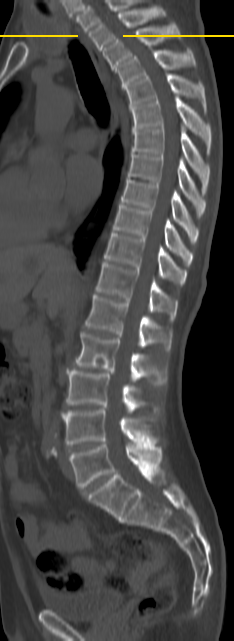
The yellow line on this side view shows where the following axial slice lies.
Level: T2.
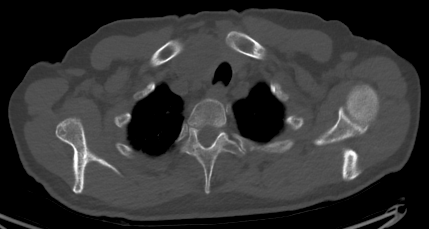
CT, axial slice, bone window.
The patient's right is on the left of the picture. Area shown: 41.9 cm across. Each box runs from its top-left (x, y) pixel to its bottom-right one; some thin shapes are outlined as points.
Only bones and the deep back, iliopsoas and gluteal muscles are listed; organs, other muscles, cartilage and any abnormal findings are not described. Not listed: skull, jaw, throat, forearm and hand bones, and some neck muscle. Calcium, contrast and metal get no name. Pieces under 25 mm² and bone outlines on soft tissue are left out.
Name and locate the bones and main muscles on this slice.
T2 at (188, 99) to (226, 126). The part of T3 is at outline (191, 129) (196, 131) (198, 142) (205, 148) (224, 132) (243, 152) (241, 156) (229, 151) (220, 151) (216, 155) (208, 192) (205, 191) (201, 163) (194, 155) (180, 151). The left rib 1 is at (271, 85) to (286, 101). Left rib 2: (285, 116) to (303, 129). Left rib 3: (234, 136) to (292, 151). Right rib 1: (135, 82) to (153, 99). Right rib 2: (115, 114) to (130, 127). The right rib 3 is at (116, 143) to (132, 157) and (178, 124) to (187, 139). The left clavicle is at (226, 31) to (267, 59). Right clavicle: (150, 40) to (183, 66). The left humerus is at (342, 83) to (379, 126). Left scapula: outline (341, 107) (353, 121) (367, 127) (346, 143) (358, 155) (361, 168) (351, 179) (342, 177) (339, 145) (314, 143) (316, 137) (336, 122). The right scapula is at outline (68, 117) (81, 121) (89, 148) (116, 170) (89, 163) (84, 171) (83, 189) (78, 193) (73, 190) (73, 149) (56, 135) (56, 126). The left paraspinal muscles are at (214, 153) to (245, 185). Right paraspinal muscles: (169, 157) to (201, 188).